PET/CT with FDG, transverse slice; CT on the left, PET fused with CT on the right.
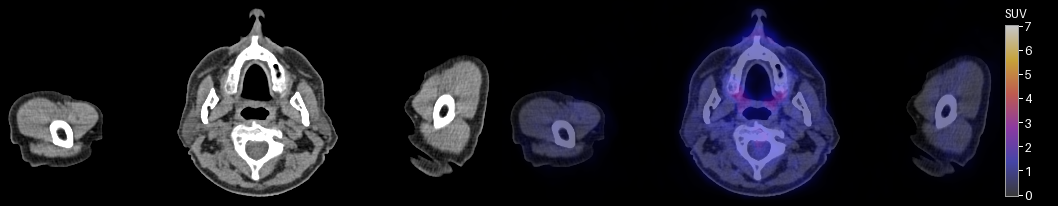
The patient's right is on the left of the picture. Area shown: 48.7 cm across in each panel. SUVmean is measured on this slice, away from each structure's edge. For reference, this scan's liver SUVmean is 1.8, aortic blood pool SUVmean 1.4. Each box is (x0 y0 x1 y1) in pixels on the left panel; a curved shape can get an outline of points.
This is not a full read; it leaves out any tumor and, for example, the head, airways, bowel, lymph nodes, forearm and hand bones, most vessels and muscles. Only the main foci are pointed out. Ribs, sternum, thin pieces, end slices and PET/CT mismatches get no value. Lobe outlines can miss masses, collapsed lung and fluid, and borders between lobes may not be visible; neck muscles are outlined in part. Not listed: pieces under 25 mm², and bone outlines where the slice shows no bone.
Level of the upper cervical spine.
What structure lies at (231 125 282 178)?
Cervical vertebra, mean SUV 1.4.
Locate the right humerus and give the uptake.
At (50 120 72 148); mean SUV 0.6.
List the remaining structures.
Left humerus: (433 94 454 128); mean SUV 0.7